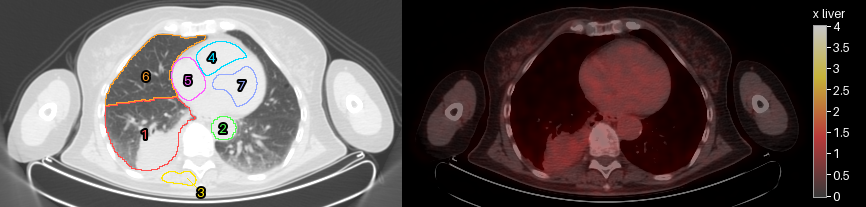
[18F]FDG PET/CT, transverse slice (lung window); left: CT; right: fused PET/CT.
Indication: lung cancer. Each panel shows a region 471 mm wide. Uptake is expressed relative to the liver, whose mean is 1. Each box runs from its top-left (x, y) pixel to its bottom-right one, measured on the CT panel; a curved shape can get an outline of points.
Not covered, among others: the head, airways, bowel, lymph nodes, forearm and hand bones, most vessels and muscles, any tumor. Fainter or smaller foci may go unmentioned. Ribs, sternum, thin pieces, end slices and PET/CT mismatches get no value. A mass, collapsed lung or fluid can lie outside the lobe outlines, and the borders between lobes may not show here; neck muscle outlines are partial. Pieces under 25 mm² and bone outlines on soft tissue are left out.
The slice passes through the chest.
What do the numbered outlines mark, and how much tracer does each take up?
1: lower lobe of the right lung, about 0.5 x liver
2: aorta, about 0.7 x liver
3: right paraspinal muscles, about 0.4 x liver
4: right ventricle, about 0.6 x liver
5: right atrium, about 0.7 x liver
6: middle lobe of the right lung, about 0.2 x liver
7: left ventricle, about 0.8 x liver
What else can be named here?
Lower lobe of the left lung: (215, 114) to (299, 173); about 0.3 x liver
Upper lobe of the left lung: outline (228, 30) (240, 30) (248, 34) (280, 69) (294, 89) (300, 108) (300, 119) (285, 115) (251, 114) (264, 99) (264, 67) (258, 57) (239, 38) (229, 34); about 0.2 x liver
Heart muscle: outline (244, 58) (253, 60) (260, 67) (264, 90) (252, 109) (239, 112) (236, 108) (246, 104) (256, 92) (258, 82) (254, 70) (244, 65) (232, 73) (217, 74) (217, 71)
Left atrium: (195, 90) to (235, 112); about 0.7 x liver
Left paraspinal muscles: (204, 171) to (238, 184); about 0.3 x liver
Left humerus: (346, 95) to (361, 112); about 0.1 x liver
Right humerus: (39, 103) to (56, 120); about 0.2 x liver
Sternum: (185, 21) to (212, 34)
Vertebra: (184, 125) to (213, 156) and (184, 161) to (214, 176); about 0.7 x liver
Right ribs: (117, 57) to (128, 72) and (101, 85) to (107, 95) and (98, 105) to (103, 117) and (100, 125) to (105, 137) and (107, 145) to (114, 159) and (127, 170) to (142, 177)
Left ribs: (266, 51) to (279, 66) and (295, 87) to (301, 99) and (301, 108) to (305, 121) and (296, 129) to (302, 141) and (283, 149) to (293, 166) and (248, 175) to (264, 179)